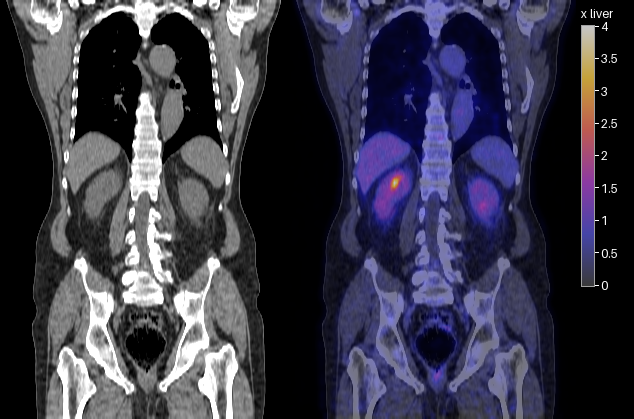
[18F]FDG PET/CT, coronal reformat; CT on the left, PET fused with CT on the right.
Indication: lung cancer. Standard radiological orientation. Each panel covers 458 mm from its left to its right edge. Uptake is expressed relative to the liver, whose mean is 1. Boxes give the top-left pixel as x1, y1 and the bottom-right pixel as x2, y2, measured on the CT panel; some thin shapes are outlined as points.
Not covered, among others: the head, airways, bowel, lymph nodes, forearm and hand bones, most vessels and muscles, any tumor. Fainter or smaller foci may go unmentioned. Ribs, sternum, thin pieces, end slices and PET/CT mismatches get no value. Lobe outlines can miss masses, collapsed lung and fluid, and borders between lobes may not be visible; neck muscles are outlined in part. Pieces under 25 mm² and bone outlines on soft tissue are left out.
The plane lies in the back part of the trunk.
The left kidney is at x1=178 y1=178 x2=208 y2=218, about 1.1 x liver. The right kidney is at x1=84 y1=169 x2=120 y2=218, about 1.4 x liver. The liver is at x1=67 y1=134 x2=120 y2=193, mean uptake on this slice 1.0 times the whole liver's mean. Lower lobe of the left lung, x1=163 y1=78 x2=221 y2=162 and x1=176 y1=84 x2=178 y2=87, about 0.4 x liver. The lower lobe of the right lung is at x1=74 y1=69 x2=141 y2=158, about 0.4 x liver. Upper lobe of the left lung x1=151 y1=13 x2=211 y2=80: about 0.2 x liver. The upper lobe of the right lung is at x1=78 y1=13 x2=141 y2=93, about 0.3 x liver. Spleen, x1=181 y1=138 x2=225 y2=187, about 0.7 x liver. The aorta is at x1=161 y1=91 x2=183 y2=137 and x1=150 y1=47 x2=175 y2=77, about 0.8 x liver. The left gluteus medius is at x1=211 y1=269 x2=244 y2=340, about 0.3 x liver. Right gluteus medius x1=49 y1=269 x2=80 y2=352: about 0.3 x liver. Left gluteus minimus: x1=204 y1=297 x2=218 y2=343. Right gluteus minimus: x1=68 y1=300 x2=88 y2=346. The left iliacus muscle is at x1=188 y1=275 x2=204 y2=290. The left psoas muscle is at x1=162 y1=194 x2=173 y2=227. The right psoas muscle is at x1=111 y1=188 x2=127 y2=252, about 0.3 x liver. Right iliacus muscle at x1=89 y1=272 x2=104 y2=290. Left iliac bone, acetabulum and ischium, outline 210,256 212,256 213,260 218,260 219,265 215,269 215,274 212,275 203,303 203,321 208,338 207,346 198,350 191,365 178,377 174,377 165,390 160,390 160,381 170,375 175,368 177,350 186,327 185,319 180,312 184,294 186,291 188,294 199,294 200,291 204,290 208,284 210,274 208,265, about 0.4 x liver. Right iliac bone, acetabulum and ischium, outline 81,256 86,266 88,287 91,291 96,291 97,294 106,294 106,302 110,312 105,322 105,327 116,356 117,368 122,377 127,378 132,385 131,393 126,393 125,388 121,384 117,384 113,377 107,377 103,366 97,362 95,356 91,355 87,349 90,303 81,272 74,268 75,260 80,260, about 0.4 x liver. Sacrum, x1=124 y1=291 x2=163 y2=305 and x1=175 y1=294 x2=182 y2=312 and x1=109 y1=297 x2=112 y2=309, about 0.5 x liver. Left clavicle: x1=194 y1=0 x2=206 y2=5. The right clavicle is at x1=83 y1=0 x2=94 y2=2. Left femur, x1=197 y1=344 x2=237 y2=418, about 0.3 x liver. Right femur x1=57 y1=347 x2=95 y2=418: about 0.3 x liver. Left humerus x1=229 y1=0 x2=258 y2=21: about 0.2 x liver. Right humerus x1=30 y1=0 x2=60 y2=24: about 0.2 x liver. Left scapula, x1=227 y1=9 x2=243 y2=37 and x1=232 y1=69 x2=242 y2=112 and x1=210 y1=0 x2=219 y2=8, about 0.5 x liver. Right scapula, x1=47 y1=13 x2=62 y2=33 and x1=68 y1=0 x2=77 y2=5, about 0.6 x liver. Vertebrae (parts of 15 levels) x1=137 y1=0 x2=149 y2=5 and x1=135 y1=3 x2=154 y2=21 and x1=137 y1=22 x2=152 y2=33 and x1=143 y1=34 x2=147 y2=37 and x1=142 y1=94 x2=146 y2=96 and x1=137 y1=97 x2=152 y2=112 and x1=136 y1=113 x2=156 y2=130 and x1=134 y1=128 x2=159 y2=143 and x1=133 y1=147 x2=160 y2=165 and x1=131 y1=166 x2=161 y2=183 and x1=131 y1=184 x2=157 y2=199 and x1=129 y1=206 x2=134 y2=221 and x1=149 y1=209 x2=160 y2=221 and outline 150,225 154,225 155,230 160,231 161,235 170,235 168,240 167,237 154,237 152,246 150,246 147,240 and x1=125 y1=231 x2=134 y2=243 and x1=150 y1=244 x2=171 y2=262 and x1=125 y1=247 x2=138 y2=265 and x1=153 y1=260 x2=171 y2=280 and x1=122 y1=272 x2=158 y2=290: about 0.7 x liver. Right ribs: outline 111,6 129,6 129,8 118,8 117,12 111,12 110,15 106,16 106,18 101,18 100,21 95,21 95,19 97,19 98,16 101,16 102,13 107,13 and x1=81 y1=31 x2=87 y2=37 and x1=75 y1=47 x2=79 y2=52 and x1=74 y1=56 x2=77 y2=65 and x1=73 y1=69 x2=77 y2=80 and x1=73 y1=88 x2=77 y2=99 and x1=71 y1=106 x2=75 y2=118 and x1=70 y1=128 x2=73 y2=140 and x1=64 y1=150 x2=67 y2=162 and x1=62 y1=178 x2=66 y2=187. The left ribs are at x1=158 y1=3 x2=191 y2=18 and x1=202 y1=28 x2=209 y2=37 and x1=209 y1=44 x2=213 y2=49 and x1=210 y1=53 x2=215 y2=62 and x1=212 y1=69 x2=216 y2=77 and x1=213 y1=84 x2=218 y2=93 and x1=215 y1=100 x2=220 y2=112 and x1=217 y1=119 x2=220 y2=130 and x1=223 y1=144 x2=226 y2=155 and x1=226 y1=172 x2=229 y2=183 and x1=219 y1=203 x2=221 y2=208.
Increased uptake in or close to the right kidney lies at x1=100 y1=175 x2=110 y2=190; peak above the display maximum of 4 x liver.